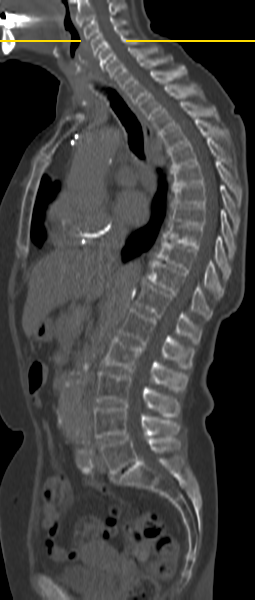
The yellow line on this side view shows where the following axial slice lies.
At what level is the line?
The line runs through the body of C4.
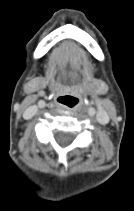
CT, axial slice, soft-tissue window.
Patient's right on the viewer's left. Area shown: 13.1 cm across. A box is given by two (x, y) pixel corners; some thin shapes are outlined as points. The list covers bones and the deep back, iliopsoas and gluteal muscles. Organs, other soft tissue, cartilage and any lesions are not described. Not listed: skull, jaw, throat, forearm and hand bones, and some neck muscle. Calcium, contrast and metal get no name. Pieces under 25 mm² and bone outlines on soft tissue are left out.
C4 vertebra at (36, 114)-(92, 130) and (38, 132)-(49, 142). Part of C5 at outline (41, 126) (51, 132) (59, 147) (68, 147) (84, 131) (91, 134) (91, 140) (88, 145) (70, 148) (64, 154) (65, 165) (59, 160) (59, 154) (49, 135) (44, 131) (36, 134) (36, 129).